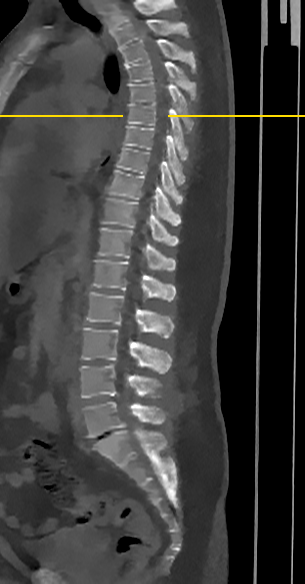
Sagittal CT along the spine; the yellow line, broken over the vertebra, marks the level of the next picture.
The slice is at T7.
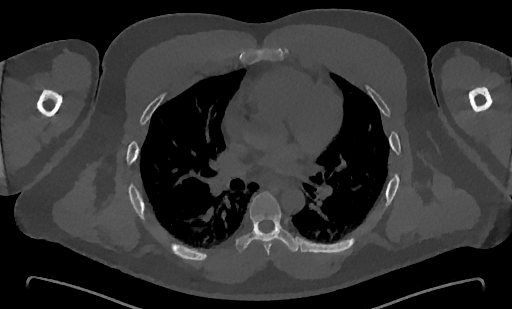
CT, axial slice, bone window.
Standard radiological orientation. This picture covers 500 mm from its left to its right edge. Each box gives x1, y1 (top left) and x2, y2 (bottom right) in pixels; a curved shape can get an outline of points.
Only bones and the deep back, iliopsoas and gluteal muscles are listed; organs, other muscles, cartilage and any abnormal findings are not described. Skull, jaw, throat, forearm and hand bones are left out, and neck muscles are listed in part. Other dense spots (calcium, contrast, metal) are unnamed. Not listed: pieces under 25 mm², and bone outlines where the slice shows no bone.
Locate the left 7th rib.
At x1=293 y1=235 x2=356 y2=251.
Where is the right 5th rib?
At x1=126 y1=140 x2=137 y2=162.
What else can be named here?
Right deep back muscles: x1=215 y1=241 x2=263 y2=274
Right 7th rib: x1=169 y1=243 x2=205 y2=259
Left 6th rib: x1=386 y1=174 x2=399 y2=205
Left 4th rib: x1=365 y1=84 x2=388 y2=114
Right 6th rib: x1=127 y1=181 x2=142 y2=217
Right 4th rib: x1=140 y1=91 x2=166 y2=123
Left 5th rib: x1=389 y1=131 x2=400 y2=153
T7 vertebra: x1=236 y1=193 x2=297 y2=250
Left deep back muscles: x1=272 y1=243 x2=313 y2=271
Sternum: x1=241 y1=48 x2=281 y2=63
Right humerus: x1=35 y1=88 x2=62 y2=116
Part of T6: x1=265 y1=243 x2=271 y2=253
Left humerus: x1=470 y1=85 x2=492 y2=112